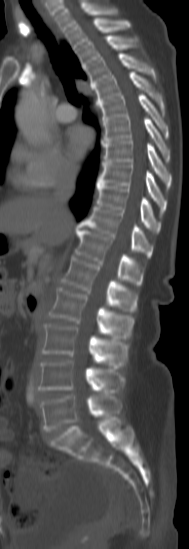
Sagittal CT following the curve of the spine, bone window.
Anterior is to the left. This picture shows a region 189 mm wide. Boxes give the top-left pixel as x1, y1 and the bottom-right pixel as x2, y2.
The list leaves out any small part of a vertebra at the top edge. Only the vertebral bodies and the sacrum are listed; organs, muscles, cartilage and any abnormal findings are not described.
[{"structure": "C7", "location": "x1=47 y1=0 x2=61 y2=12 (cut by the top edge)"}, {"structure": "T1", "location": "x1=57 y1=12 x2=72 y2=28"}, {"structure": "T2", "location": "x1=66 y1=28 x2=84 y2=44"}, {"structure": "T3", "location": "x1=78 y1=45 x2=97 y2=62"}, {"structure": "T4", "location": "x1=87 y1=61 x2=108 y2=81"}, {"structure": "T5", "location": "x1=95 y1=79 x2=119 y2=99"}, {"structure": "T6", "location": "x1=101 y1=99 x2=126 y2=119"}, {"structure": "T7", "location": "x1=104 y1=120 x2=131 y2=140"}, {"structure": "T8", "location": "x1=106 y1=141 x2=132 y2=161"}, {"structure": "T9", "location": "x1=100 y1=165 x2=132 y2=185"}, {"structure": "T10", "location": "x1=98 y1=186 x2=128 y2=209"}, {"structure": "T11", "location": "x1=88 y1=210 x2=120 y2=235"}, {"structure": "T12", "location": "x1=78 y1=231 x2=109 y2=260"}, {"structure": "L1", "location": "x1=64 y1=261 x2=96 y2=290"}, {"structure": "L2", "location": "x1=52 y1=291 x2=86 y2=320"}, {"structure": "L3", "location": "x1=43 y1=325 x2=75 y2=353"}, {"structure": "L4", "location": "x1=40 y1=361 x2=72 y2=389"}, {"structure": "L5", "location": "x1=43 y1=396 x2=75 y2=428"}, {"structure": "sacrum and coccyx", "location": "x1=51 y1=420 x2=150 y2=536"}]